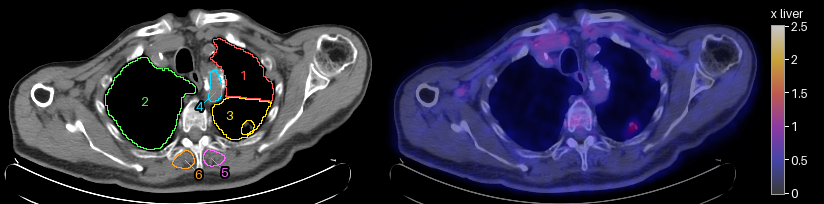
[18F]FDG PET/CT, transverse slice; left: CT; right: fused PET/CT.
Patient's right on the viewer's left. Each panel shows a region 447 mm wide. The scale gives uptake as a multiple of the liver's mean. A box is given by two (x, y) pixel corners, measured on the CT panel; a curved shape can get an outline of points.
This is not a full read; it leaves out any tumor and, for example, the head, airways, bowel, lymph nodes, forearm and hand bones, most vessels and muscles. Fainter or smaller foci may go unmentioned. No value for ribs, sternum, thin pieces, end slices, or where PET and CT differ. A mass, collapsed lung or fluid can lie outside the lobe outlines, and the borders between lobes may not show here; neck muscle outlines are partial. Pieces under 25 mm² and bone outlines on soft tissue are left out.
Chest.
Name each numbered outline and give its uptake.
1: left upper lobe, mean uptake 0.2 times the liver's
2: right upper lobe, mean uptake 0.2 times the liver's
3: left lower lobe, mean uptake 0.2 times the liver's
4: aorta
5: left deep back muscles, mean uptake 0.4 times the liver's
6: right deep back muscles, mean uptake 0.3 times the liver's
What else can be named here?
Left clavicle: (197, 13)-(239, 23)
Right clavicle: (136, 21)-(168, 36)
Left humerus: (314, 35)-(356, 77); mean uptake 0.1 times the liver's
Right humerus: (31, 83)-(53, 106); mean uptake 0.2 times the liver's
Left scapula: outline (311, 64) (328, 78) (327, 84) (305, 99) (300, 114) (279, 137) (259, 149) (278, 135) (298, 113) (303, 103); mean uptake 0.3 times the liver's
Right scapula: outline (76, 121) (81, 123) (89, 140) (95, 147) (128, 164) (138, 164) (141, 169) (138, 170) (133, 166) (118, 162) (94, 149) (83, 132) (80, 130) (71, 131) (67, 127) (67, 124) (74, 124)
Vertebrae (parts of three levels): (184, 99)-(204, 113) and (183, 114)-(206, 132) and (198, 136)-(224, 151) and (182, 138)-(192, 145) and (186, 145)-(205, 170) and (168, 148)-(182, 159); mean uptake 0.7 times the liver's
Right ribs: (128, 47)-(142, 61) and (102, 77)-(111, 88) and (97, 101)-(103, 113) and (108, 124)-(120, 140) and outline (174, 141) (172, 147) (161, 157) (142, 157) (134, 153) (134, 151) (140, 150) (154, 153) (167, 147)
Left ribs: (227, 35)-(244, 47) and (262, 59)-(271, 69) and (276, 84)-(281, 94) and (268, 107)-(277, 120) and (217, 134)-(260, 146)